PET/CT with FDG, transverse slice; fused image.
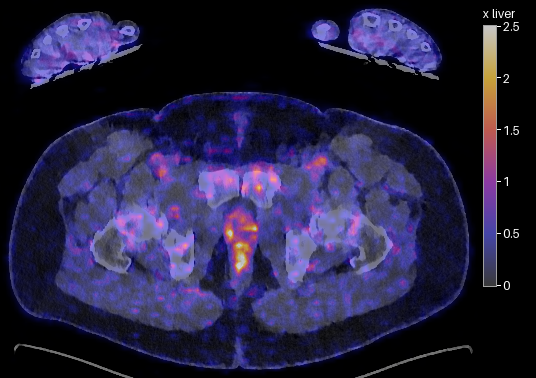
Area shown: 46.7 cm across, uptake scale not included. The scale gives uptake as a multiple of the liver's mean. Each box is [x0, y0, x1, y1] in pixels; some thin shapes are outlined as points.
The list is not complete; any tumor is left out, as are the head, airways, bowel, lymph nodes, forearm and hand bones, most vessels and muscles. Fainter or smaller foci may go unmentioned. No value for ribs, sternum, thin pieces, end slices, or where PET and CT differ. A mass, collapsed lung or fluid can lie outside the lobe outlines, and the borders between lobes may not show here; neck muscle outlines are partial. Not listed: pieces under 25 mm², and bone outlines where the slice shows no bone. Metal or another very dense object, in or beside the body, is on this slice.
The slice passes through the pelvis.
| Structure | Location | Uptake |
|---|---|---|
| left gluteus maximus | [257, 258, 409, 330] | mean uptake 0.3 times the liver's |
| right gluteus maximus | [67, 262, 219, 328] | mean uptake 0.3 times the liver's |
| left iliopsoas | [330, 169, 357, 204] | mean uptake 0.2 times the liver's |
| right iliopsoas | [124, 165, 154, 199] | mean uptake 0.2 times the liver's |
| left pubic bone | [241, 171, 280, 209] | mean uptake 0.8 times the liver's |
| left ischium | [285, 231, 315, 282] | mean uptake 0.4 times the liver's |
| right pubic bone | [199, 170, 238, 209] | mean uptake 0.7 times the liver's |
| right ischium | [164, 231, 194, 279] | mean uptake 0.5 times the liver's |
| left femur | [310, 207, 392, 273] | mean uptake 0.3 times the liver's |
| right femur | [90, 207, 167, 272] | mean uptake 0.4 times the liver's |
There is also increased uptake at [236, 252, 245, 269] and [236, 243, 245, 248] (highest among them: peak over 2.5 x liver, where the scale ends), outside the named organs.